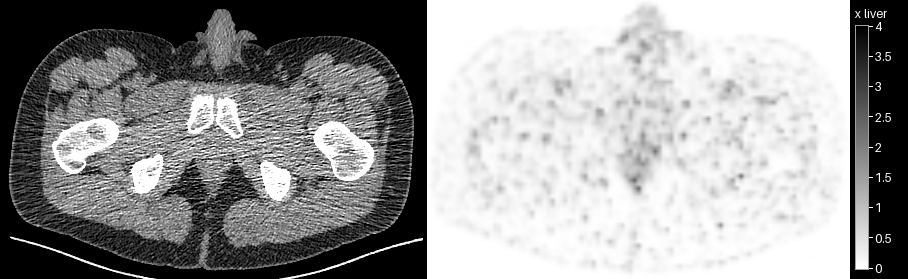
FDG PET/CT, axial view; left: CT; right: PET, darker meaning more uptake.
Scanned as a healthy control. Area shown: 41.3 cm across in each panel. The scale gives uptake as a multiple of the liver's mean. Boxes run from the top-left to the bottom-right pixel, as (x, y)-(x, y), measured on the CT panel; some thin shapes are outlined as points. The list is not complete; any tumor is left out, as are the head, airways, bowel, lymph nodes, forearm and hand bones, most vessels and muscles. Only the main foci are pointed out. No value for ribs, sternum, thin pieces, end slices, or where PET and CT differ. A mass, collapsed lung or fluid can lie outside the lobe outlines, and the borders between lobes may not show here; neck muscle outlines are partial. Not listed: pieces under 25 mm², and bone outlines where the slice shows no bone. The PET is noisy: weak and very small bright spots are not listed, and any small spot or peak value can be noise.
The slice passes through the pelvis.
The left gluteus maximus is at (226, 183)-(375, 245), about 0.2 x liver. Right gluteus maximus (46, 172)-(189, 240): about 0.2 x liver. Left iliopsoas muscle (317, 100)-(338, 120): about 0.3 x liver. Right iliopsoas muscle (94, 87)-(121, 112): about 0.3 x liver. The left pubis is at (216, 93)-(242, 140), about 0.6 x liver. Left ischium, (260, 161)-(290, 200), about 0.2 x liver. The right ischium is at (131, 155)-(162, 194), about 0.3 x liver. Right pubis (186, 95)-(213, 134): about 0.7 x liver. Left femur (313, 121)-(373, 180): about 0.2 x liver. Right femur (52, 117)-(119, 173): about 0.3 x liver.